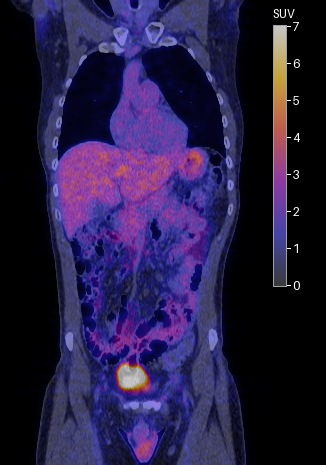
18F-FDG PET/CT, coronal view; fused image.
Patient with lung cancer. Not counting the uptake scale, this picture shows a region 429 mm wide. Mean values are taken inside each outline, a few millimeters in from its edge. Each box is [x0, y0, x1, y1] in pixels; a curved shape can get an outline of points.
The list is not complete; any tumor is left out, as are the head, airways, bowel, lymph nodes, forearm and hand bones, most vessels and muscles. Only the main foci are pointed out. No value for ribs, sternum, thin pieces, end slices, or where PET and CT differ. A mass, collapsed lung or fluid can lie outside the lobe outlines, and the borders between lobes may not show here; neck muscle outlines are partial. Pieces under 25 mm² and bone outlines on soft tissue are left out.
The plane lies in the middle of the trunk.
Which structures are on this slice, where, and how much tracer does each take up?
On this slice:
Gallbladder: [94, 204, 107, 216]
Liver: [57, 142, 184, 237]; SUVmean 3.0
Left lower lobe: [188, 141, 224, 156]
Right middle lobe: [57, 105, 115, 155]; SUVmean 0.4, well below the liver
Left upper lobe: [142, 47, 222, 145]; SUVmean 0.4, well below the liver
Right upper lobe: [63, 52, 122, 110]; SUVmean 0.4, well below the liver
Pancreas: outline 163,186 170,186 170,188 162,207 147,219 135,235 131,236 129,243 124,241 122,232 118,230 121,221 128,215 130,210 138,208 159,187; SUVmean 2.4, below the liver
Stomach: [178, 148, 207, 179]; SUVmean 3.1, similar to the liver
Left thyroid lobe: [137, 11, 140, 16]
Myocardium: outline 154,105 174,112 185,122 188,127 188,136 182,149 165,153 164,151 155,151 148,145 143,132 143,122 149,127 152,138 162,146 174,148 183,140 183,127 181,124 169,115 157,115 154,113; SUVmean 1.7, below the liver
Right atrium: [108, 97, 138, 145]; SUVmean 1.9, below the liver
Left ventricle: [144, 111, 182, 147]; SUVmean 2.0, below the liver
Right ventricle: [128, 122, 150, 151]; SUVmean 2.1, below the liver
Aorta: [122, 62, 144, 111]; SUVmean 2.1, below the liver
Left external iliac or femoral artery: [183, 390, 187, 395]
Right external iliac or femoral artery: [95, 390, 97, 398]
Main pulmonary artery: [141, 79, 160, 104]; SUVmean 2.1, below the liver
Left iliopsoas: [192, 341, 205, 395]; SUVmean 0.6
Right iliopsoas: [81, 360, 88, 393]
Left ilium: [209, 328, 216, 350]; SUVmean 1.2
Left pubic bone near the pubic tubercle: [143, 401, 159, 410]
Right ilium: [65, 332, 72, 350]
Right pubic bone near the pubic tubercle: [129, 403, 138, 408]
Left clavicle: [146, 22, 163, 42]; SUVmean 1.0
Right clavicle: [114, 28, 127, 46]; SUVmean 1.3
Right ribs: [99, 43, 114, 51] and [79, 56, 86, 65] and [66, 79, 70, 87] and [59, 97, 64, 106] and [57, 118, 60, 126] and [53, 137, 58, 147] and [52, 159, 56, 170] and [54, 184, 56, 194] and [56, 208, 59, 218]
Left ribs: [160, 37, 175, 46] and [188, 49, 194, 59] and [206, 73, 211, 81] and [216, 94, 221, 104] and [222, 116, 225, 126] and [224, 137, 227, 147] and [226, 157, 230, 166] and [228, 180, 232, 188] and [228, 204, 231, 213]
There is increased uptake at [117, 364, 147, 389] (peak above SUV 7, the top of the scale).